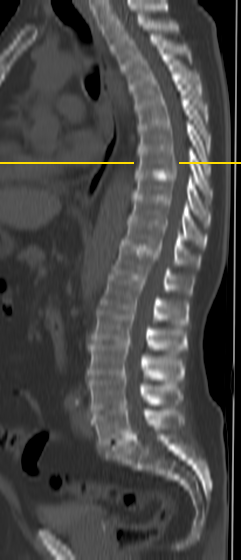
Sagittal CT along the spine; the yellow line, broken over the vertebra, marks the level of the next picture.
The line runs through the body of T8.
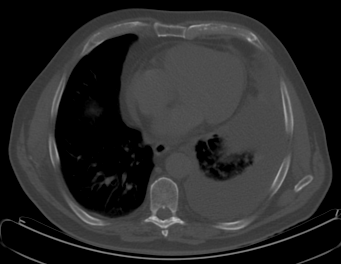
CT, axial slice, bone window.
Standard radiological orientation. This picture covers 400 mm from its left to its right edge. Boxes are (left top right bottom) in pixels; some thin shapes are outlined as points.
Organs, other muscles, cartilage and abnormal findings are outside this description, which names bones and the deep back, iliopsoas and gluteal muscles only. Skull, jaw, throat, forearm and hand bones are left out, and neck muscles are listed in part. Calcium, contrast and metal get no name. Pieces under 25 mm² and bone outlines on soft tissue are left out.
The part of T7 is at (162 229 167 235). T8 vertebra at (144 177 184 227). The left 5th rib is at (250 39 262 48). Left 6th rib at (281 83 292 133). Left 7th rib: outline 285,159 289,159 285,176 277,190 271,195 270,188. Left 8th rib: (213 220 246 229). The right 5th rib is at (81 40 96 55). Right 6th rib at (51 78 64 116). Right 7th rib: (49 138 58 168). Right 8th rib at outline 68,202 71,202 88,216 109,224 95,225 84,221 71,208. Sternum at (154 23 186 37). The left scapula is at (294 175 312 190). Left deep back muscles at (170 226 207 240). Right deep back muscles: (121 224 159 238).